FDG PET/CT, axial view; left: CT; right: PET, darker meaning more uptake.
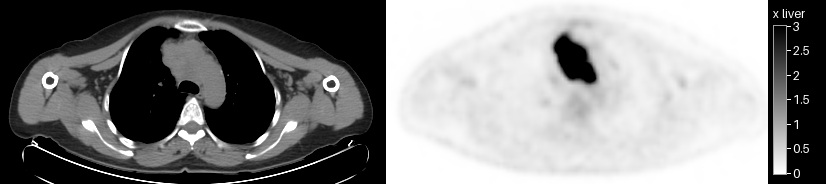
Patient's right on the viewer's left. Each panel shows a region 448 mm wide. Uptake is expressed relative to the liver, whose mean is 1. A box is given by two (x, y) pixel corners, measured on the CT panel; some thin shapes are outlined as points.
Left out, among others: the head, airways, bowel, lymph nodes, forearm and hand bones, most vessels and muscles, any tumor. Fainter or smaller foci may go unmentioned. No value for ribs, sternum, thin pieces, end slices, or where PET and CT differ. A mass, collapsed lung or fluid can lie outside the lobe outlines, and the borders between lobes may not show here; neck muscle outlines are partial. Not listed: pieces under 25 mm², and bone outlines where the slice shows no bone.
Thoracic level.
| Structure | Location | Uptake |
|---|---|---|
| left lower lobe | (205, 114)-(266, 143) | mean uptake 0.2 times the liver's |
| right lower lobe | (144, 125)-(174, 142) | - |
| left upper lobe | (200, 30)-(275, 125) | mean uptake 0.3 times the liver's |
| right upper lobe | (109, 28)-(184, 141) | mean uptake 0.3 times the liver's |
| aorta | (198, 57)-(225, 107) | mean uptake 0.7 times the liver's |
| left deep back muscles | (195, 139)-(217, 155) | mean uptake 0.3 times the liver's |
| right deep back muscles | (165, 139)-(188, 154) | mean uptake 0.3 times the liver's |
| left humerus | (323, 75)-(338, 91) | - |
| right humerus | (42, 72)-(57, 88) | - |
| left scapula | outline (292, 120) (296, 122) (295, 126) (291, 130) (286, 131) (272, 148) (256, 156) (247, 157) (248, 154) (254, 154) (273, 144) (278, 139) (285, 126) | - |
| right scapula | outline (85, 120) (90, 120) (93, 123) (101, 137) (107, 143) (121, 150) (130, 150) (131, 154) (126, 155) (109, 146) (97, 133) (88, 129) (83, 124) | - |
| sternum | (176, 19)-(205, 31) | - |
| vertebra | (180, 99)-(202, 124) and (179, 131)-(204, 144) | mean uptake 0.8 times the liver's |
| right ribs | (118, 47)-(128, 76) and (105, 96)-(108, 110) and (107, 120)-(115, 133) and (169, 128)-(177, 137) and (120, 138)-(133, 147) | - |
| left ribs | (255, 52)-(264, 72) and (275, 89)-(279, 103) and (272, 111)-(278, 125) and (205, 128)-(235, 149) and (254, 134)-(267, 145) | - |
An area of increased uptake lies in the chest, near the midline, next to the aorta, covering (167, 32)-(210, 84); peak above 3 times the liver's mean, the top of the scale.